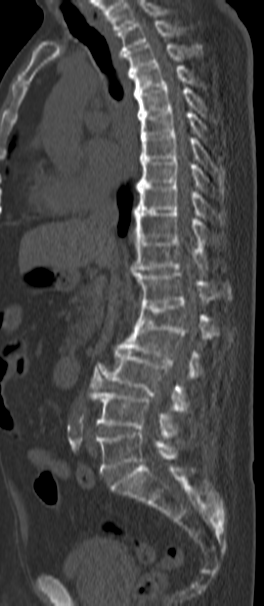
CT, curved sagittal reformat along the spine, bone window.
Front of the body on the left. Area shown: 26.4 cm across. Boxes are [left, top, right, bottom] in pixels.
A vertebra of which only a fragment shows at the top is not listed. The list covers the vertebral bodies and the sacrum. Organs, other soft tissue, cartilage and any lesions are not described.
Vertebral bodies, top to bottom:
C7: [98, 0, 113, 10] (cut by the top edge)
T1: [111, 7, 133, 28]
T2: [120, 26, 144, 47]
T3: [126, 47, 154, 68]
T4: [133, 68, 161, 90]
T5: [137, 89, 167, 113]
T6: [143, 111, 172, 134]
T7: [143, 135, 175, 158]
T8: [143, 162, 177, 184]
T9: [140, 186, 177, 211]
T10: [137, 213, 177, 239]
T11: [136, 243, 178, 269]
T12: [140, 273, 181, 302]
L1: [139, 305, 185, 332]
L2: [125, 325, 180, 361]
L3: [110, 354, 166, 391]
L4: [101, 393, 148, 427]
L5: [101, 432, 142, 467]
Sacrum and coccyx: [110, 462, 225, 596]